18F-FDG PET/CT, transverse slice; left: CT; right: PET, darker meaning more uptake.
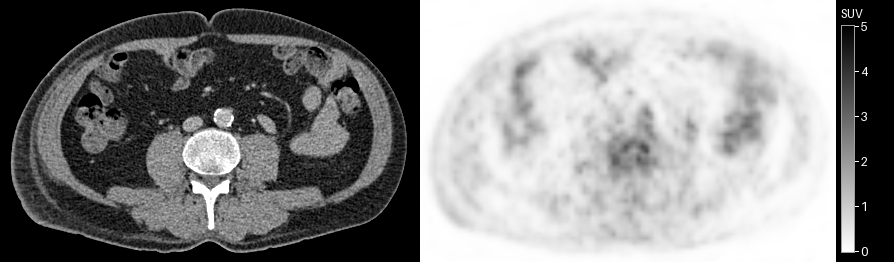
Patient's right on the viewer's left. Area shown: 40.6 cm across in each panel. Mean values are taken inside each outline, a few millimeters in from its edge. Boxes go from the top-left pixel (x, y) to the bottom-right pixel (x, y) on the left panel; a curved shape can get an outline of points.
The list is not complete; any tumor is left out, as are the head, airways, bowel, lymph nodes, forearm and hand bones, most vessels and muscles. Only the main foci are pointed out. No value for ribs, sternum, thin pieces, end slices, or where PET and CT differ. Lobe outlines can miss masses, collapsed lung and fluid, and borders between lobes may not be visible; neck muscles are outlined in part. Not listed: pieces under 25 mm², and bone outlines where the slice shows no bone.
The slice passes through the abdomen.
Anatomy and uptake:
Aorta: (214, 108) to (233, 126); SUVmean 1.8
Inferior vena cava: (183, 116) to (202, 130); SUVmean 1.2
Left deep back muscles: (218, 193) to (283, 238); SUVmean 0.9
Right deep back muscles: (137, 196) to (205, 235); SUVmean 0.9
Left psoas: (243, 134) to (277, 182); SUVmean 0.9
Right psoas: (149, 133) to (182, 182); SUVmean 1.0
Vertebra: (183, 130) to (239, 173) and outline (226, 180) (228, 192) (220, 192) (214, 199) (213, 227) (210, 229) (206, 199) (202, 193) (194, 192) (192, 182) (199, 183) (211, 191); SUVmean 2.3